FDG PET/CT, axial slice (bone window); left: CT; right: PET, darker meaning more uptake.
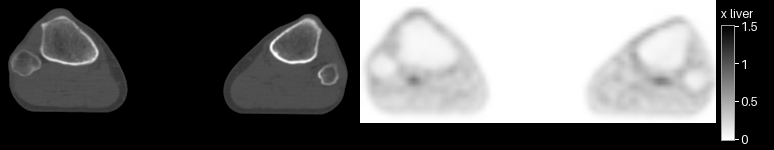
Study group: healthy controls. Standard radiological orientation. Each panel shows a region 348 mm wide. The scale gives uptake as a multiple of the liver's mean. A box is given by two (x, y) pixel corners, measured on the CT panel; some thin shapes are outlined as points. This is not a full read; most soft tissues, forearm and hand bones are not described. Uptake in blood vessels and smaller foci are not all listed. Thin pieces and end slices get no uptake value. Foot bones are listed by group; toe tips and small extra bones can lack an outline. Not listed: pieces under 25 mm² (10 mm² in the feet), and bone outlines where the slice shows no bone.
The slice passes through the lower legs.
[{"structure": "left fibula", "location": "(317, 64)-(338, 85)", "uptake": "mean uptake 0.2 times the liver's"}, {"structure": "right fibula", "location": "(12, 51)-(40, 75)", "uptake": "mean uptake 0.1 times the liver's"}, {"structure": "left tibia", "location": "(269, 17)-(321, 64)", "uptake": "mean uptake 0.1 times the liver's"}, {"structure": "right tibia", "location": "(39, 15)-(99, 66)", "uptake": "mean uptake 0.1 times the liver's"}]